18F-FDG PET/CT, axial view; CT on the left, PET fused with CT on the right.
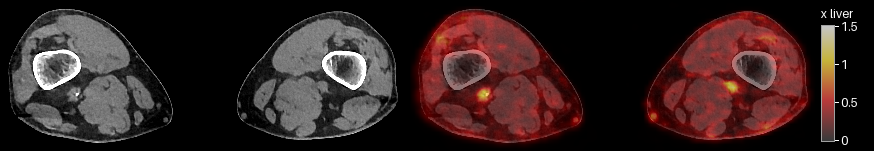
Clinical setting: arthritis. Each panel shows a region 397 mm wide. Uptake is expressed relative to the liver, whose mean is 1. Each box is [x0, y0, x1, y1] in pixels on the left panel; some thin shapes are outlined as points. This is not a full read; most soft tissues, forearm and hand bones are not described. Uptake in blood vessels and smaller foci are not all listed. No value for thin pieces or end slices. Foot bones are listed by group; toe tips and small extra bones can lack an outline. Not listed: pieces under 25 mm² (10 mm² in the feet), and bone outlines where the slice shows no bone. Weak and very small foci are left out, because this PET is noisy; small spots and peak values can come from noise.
Thighs.
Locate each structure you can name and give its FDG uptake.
Structures:
Left femur: [322, 50, 366, 89]; mean uptake 0.1 times the liver's
Right femur: [32, 50, 80, 89]; mean uptake 0.1 times the liver's